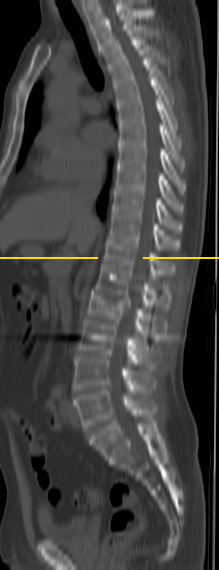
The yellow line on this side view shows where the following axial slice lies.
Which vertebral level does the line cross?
The line crosses the T12 vertebral body.
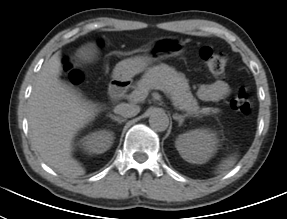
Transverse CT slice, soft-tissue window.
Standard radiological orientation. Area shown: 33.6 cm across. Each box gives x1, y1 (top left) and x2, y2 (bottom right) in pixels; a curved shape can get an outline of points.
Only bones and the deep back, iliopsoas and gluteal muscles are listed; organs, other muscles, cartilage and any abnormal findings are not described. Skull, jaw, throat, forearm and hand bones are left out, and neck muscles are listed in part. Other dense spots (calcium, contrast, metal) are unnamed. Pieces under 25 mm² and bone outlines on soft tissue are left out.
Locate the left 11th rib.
At x1=224 y1=166 x2=239 y2=178.
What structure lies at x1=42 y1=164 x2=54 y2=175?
Right 11th rib.
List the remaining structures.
Left 9th rib: x1=259 y1=88 x2=264 y2=99
Right 10th rib: x1=23 y1=120 x2=26 y2=134
Right 9th rib: x1=25 y1=86 x2=30 y2=97
Right deep back muscles: x1=81 y1=173 x2=135 y2=196
Right 12th rib: x1=89 y1=168 x2=108 y2=180
Right 8th rib: x1=34 y1=60 x2=42 y2=71
Left 8th rib: x1=251 y1=64 x2=258 y2=73
Left 12th rib: x1=166 y1=167 x2=185 y2=181
T12 vertebra: x1=118 y1=125 x2=162 y2=175
Left deep back muscles: x1=142 y1=174 x2=202 y2=199
Left 10th rib: x1=259 y1=120 x2=263 y2=134